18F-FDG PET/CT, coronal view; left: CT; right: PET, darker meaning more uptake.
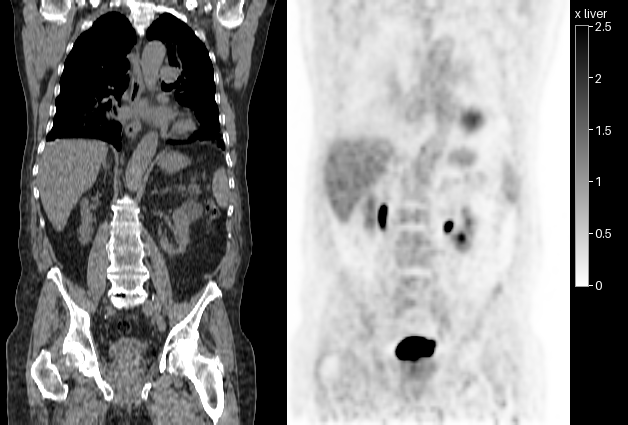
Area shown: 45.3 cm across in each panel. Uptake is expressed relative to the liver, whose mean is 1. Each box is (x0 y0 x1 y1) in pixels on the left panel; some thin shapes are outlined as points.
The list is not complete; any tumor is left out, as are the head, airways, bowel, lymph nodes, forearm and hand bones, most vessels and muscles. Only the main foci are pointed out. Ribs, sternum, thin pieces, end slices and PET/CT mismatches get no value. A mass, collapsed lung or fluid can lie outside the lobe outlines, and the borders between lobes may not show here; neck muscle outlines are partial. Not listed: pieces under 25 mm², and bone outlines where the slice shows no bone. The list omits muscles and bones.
The plane lies in the middle of the trunk.
| Structure | Location | Uptake |
|---|---|---|
| left adrenal | (152 184 158 193) | - |
| right adrenal | (102 159 107 174) | - |
| bladder | (109 341 145 358) | peak above the display maximum of 2.5 x liver |
| left kidney | (161 203 202 255) | about 0.7 x liver |
| right kidney | (79 197 91 243) | - |
| liver | (38 141 107 230) | mean uptake on this slice 1.1 times the whole liver's mean |
| lower lobe of the left lung | (195 128 218 140) and (218 144 223 149) and (171 141 175 143) | - |
| lower lobe of the right lung | (46 81 120 149) and (111 78 127 93) | about 0.3 x liver |
| upper lobe of the left lung | (146 12 218 130) and (215 137 222 143) | about 0.2 x liver |
| upper lobe of the right lung | (61 12 134 90) | about 0.3 x liver |
| pancreas | (187 187 200 196) | - |
| spleen | (212 169 228 205) | about 0.7 x liver |
| stomach with its contents | (158 150 188 174) | about 0.8 x liver |
| heart muscle | (173 116 194 133) | - |
| left atrium | (162 112 166 121) and (134 109 139 111) | - |
| aorta | (125 131 157 190) and (141 41 165 90) | about 0.8 x liver |
| left iliac artery | (152 294 161 308) | - |
| left iliac vein | outline 146,300 150,300 153,303 161,318 164,319 164,330 159,330 154,316 149,315 149,312 142,308 | about 0.7 x liver |
| portal or splenic vein | (178 184 185 190) | - |
| pulmonary artery | (159 66 175 80) | about 0.7 x liver |
On PET there is increased uptake at (157 222 165 230) and (171 234 177 240), in or next to the left kidney (highest among them: peak above the display maximum of 2.5 x liver). Increased uptake in or close to the right kidney lies at (91 206 99 227); peak above the display maximum of 2.5 x liver.